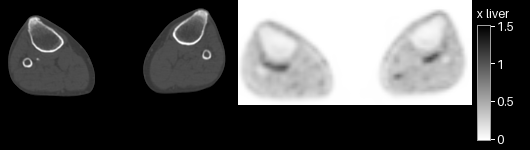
[18F]FDG PET/CT, axial view (bone window); left: CT; right: PET, darker meaning more uptake.
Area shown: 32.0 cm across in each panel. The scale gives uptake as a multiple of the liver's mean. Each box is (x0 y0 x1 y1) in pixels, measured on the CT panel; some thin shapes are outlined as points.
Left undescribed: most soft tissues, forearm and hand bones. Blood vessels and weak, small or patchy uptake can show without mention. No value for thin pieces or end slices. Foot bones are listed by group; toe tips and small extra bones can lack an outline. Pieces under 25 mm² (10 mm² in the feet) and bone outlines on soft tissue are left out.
Lower legs.
The left fibula is at (202 49 211 59). Right fibula: (22 57 32 67). Left tibia (172 9 207 45): mean uptake 0.1 times the liver's. The right tibia is at (27 17 63 53), mean uptake 0.2 times the liver's.